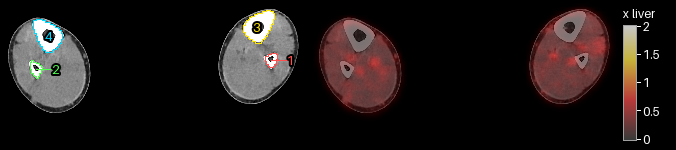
[18F]FDG PET/CT, transverse slice; left: CT; right: fused PET/CT.
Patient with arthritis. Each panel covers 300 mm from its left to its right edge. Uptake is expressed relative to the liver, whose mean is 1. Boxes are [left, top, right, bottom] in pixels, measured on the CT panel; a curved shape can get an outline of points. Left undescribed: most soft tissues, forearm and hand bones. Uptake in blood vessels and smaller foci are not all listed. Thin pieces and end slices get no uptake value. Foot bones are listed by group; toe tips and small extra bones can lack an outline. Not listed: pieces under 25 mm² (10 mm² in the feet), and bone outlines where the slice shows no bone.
Lower legs.
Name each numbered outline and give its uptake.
1: left fibula
2: right fibula
3: left tibia, mean uptake 0.1 times the liver's
4: right tibia, mean uptake 0.1 times the liver's